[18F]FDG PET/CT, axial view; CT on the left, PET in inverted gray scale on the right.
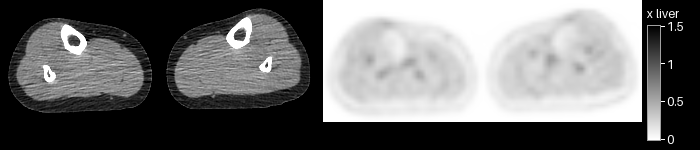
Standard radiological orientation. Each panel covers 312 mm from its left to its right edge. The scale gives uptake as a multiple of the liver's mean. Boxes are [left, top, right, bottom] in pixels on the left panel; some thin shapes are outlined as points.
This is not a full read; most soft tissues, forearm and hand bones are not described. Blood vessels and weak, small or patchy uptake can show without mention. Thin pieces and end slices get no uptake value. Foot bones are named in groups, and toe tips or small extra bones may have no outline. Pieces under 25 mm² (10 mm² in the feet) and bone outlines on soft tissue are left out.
Lower legs.
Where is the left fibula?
At [260, 57, 271, 72].
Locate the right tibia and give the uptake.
At [60, 24, 86, 54]; about 0.1 x liver.
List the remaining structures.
Left tibia: [226, 17, 252, 48]; about 0.2 x liver
Right fibula: [43, 65, 55, 82]